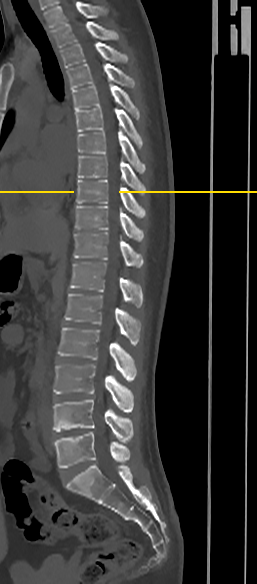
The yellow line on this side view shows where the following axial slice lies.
The line runs through the body of T9.
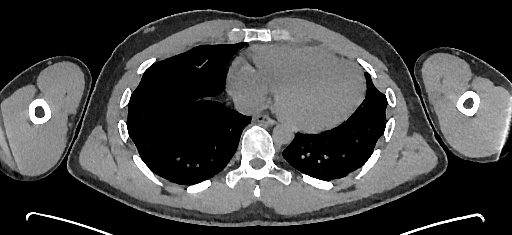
Axial CT, soft-tissue window.
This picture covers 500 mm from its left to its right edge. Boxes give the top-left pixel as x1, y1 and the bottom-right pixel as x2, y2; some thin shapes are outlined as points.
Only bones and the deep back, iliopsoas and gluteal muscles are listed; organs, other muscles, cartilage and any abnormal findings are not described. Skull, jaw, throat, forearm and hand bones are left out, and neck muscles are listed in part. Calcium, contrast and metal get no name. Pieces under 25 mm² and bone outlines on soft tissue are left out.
Labeled structures:
- Part of T8: x1=253 y1=187 x2=260 y2=195
- T9 vertebra: x1=226 y1=127 x2=291 y2=186
- Left 5th rib: x1=357 y1=59 x2=374 y2=76
- Left 6th rib: x1=386 y1=88 x2=394 y2=106
- Left 7th rib: x1=385 y1=117 x2=393 y2=140
- Left 8th rib: x1=357 y1=150 x2=379 y2=178
- Left 9th rib: x1=299 y1=174 x2=333 y2=189
- Right 5th rib: x1=138 y1=57 x2=154 y2=72
- Right 6th rib: x1=120 y1=88 x2=130 y2=107
- Right 7th rib: x1=118 y1=121 x2=128 y2=141
- Right 8th rib: x1=134 y1=154 x2=160 y2=184
- Right 9th rib: x1=186 y1=180 x2=212 y2=192
- Sternum: x1=242 y1=29 x2=270 y2=40
- Left humerus: x1=457 y1=90 x2=479 y2=115
- Right humerus: x1=29 y1=98 x2=51 y2=125
- Left deep back muscles: x1=263 y1=179 x2=317 y2=209
- Right deep back muscles: x1=203 y1=179 x2=253 y2=207